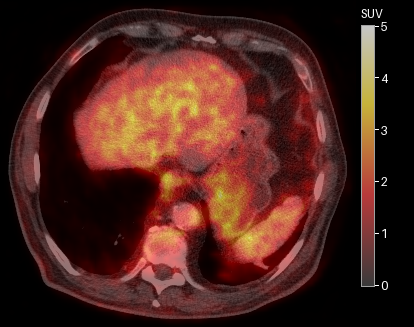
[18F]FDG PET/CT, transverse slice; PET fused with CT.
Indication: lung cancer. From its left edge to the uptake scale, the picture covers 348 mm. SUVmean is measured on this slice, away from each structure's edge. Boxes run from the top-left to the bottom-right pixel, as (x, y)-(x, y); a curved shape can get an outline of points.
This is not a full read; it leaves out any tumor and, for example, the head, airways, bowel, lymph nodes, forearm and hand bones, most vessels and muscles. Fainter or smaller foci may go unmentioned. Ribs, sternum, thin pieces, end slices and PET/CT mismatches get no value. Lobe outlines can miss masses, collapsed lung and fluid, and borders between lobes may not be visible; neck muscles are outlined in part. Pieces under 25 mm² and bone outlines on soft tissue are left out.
Level of the lung bases and upper abdomen.
| Structure | Location | Uptake |
|---|---|---|
| liver | (75, 50)-(247, 171) | SUVmean 2.3 |
| left lower lobe | outline (305, 217) (290, 250) (262, 276) (238, 285) (219, 285) (203, 276) (199, 258) (208, 228) (214, 248) (225, 260) (261, 266) (266, 257) (278, 251) (291, 237) and (202, 203)-(207, 220) | SUVmean 0.7 |
| right lower lobe | (40, 117)-(158, 274) | SUVmean 0.3 |
| right middle lobe | outline (114, 37) (122, 37) (122, 46) (127, 51) (118, 60) (102, 67) (87, 94) (74, 104) (70, 116) (42, 130) (49, 103) (60, 81) (86, 54) | SUVmean 0.3 |
| spleen | (235, 197)-(301, 259) | SUVmean 2.4 |
| stomach | (202, 115)-(278, 237) | SUVmean 1.9; in or next to it: peak SUV 4.2 in this picture |
| aorta | (172, 203)-(199, 228) | SUVmean 1.9 |
| inferior vena cava | (135, 155)-(159, 166) | - |
| left deep back muscles | (163, 288)-(214, 308) | SUVmean 0.7 |
| right deep back muscles | (109, 281)-(151, 302) | SUVmean 0.5 |
| vertebrae (parts of two levels) | (146, 240)-(185, 267) and (143, 268)-(153, 274) and (142, 274)-(184, 293) and (174, 274)-(182, 277) | - |
| right ribs | (69, 40)-(94, 63) and (37, 94)-(48, 119) and (34, 154)-(39, 183) and (46, 237)-(79, 274) and (120, 258)-(145, 281) | - |
| left ribs | (299, 72)-(311, 91) and (317, 114)-(324, 142) and (314, 174)-(322, 200) and (268, 241)-(302, 280) and (181, 265)-(204, 290) | - |